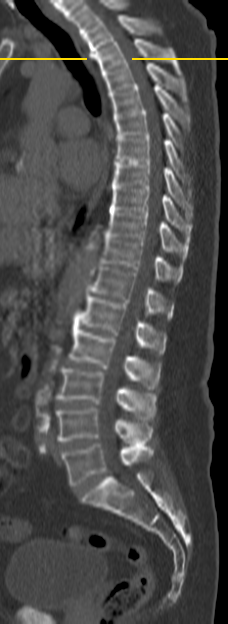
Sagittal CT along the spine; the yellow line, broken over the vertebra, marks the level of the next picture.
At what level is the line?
The line crosses the T3 vertebral body.
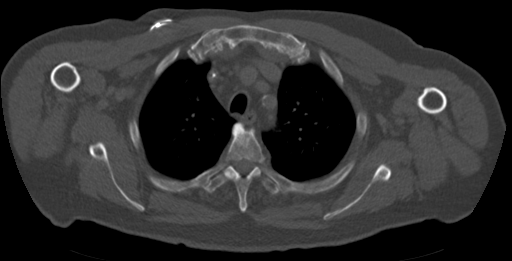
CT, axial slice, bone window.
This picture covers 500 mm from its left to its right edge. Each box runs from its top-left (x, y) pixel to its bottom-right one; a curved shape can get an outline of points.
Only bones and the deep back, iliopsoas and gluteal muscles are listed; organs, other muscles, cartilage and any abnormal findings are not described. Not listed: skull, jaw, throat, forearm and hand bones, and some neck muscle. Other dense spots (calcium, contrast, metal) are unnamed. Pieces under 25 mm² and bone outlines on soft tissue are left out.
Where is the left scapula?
Outline (381, 163) (390, 169) (387, 180) (373, 182) (348, 208) (330, 217) (324, 217) (359, 196).
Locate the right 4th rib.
Outline (222, 163) (221, 169) (209, 178) (204, 187) (194, 185) (179, 191) (166, 190) (158, 187) (151, 179) (153, 177) (183, 183).
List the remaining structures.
Part of T4: outline (228, 166) (231, 166) (239, 176) (226, 176) (222, 184) (218, 185) (214, 190) (206, 190) (209, 181) (217, 175) (223, 175) (224, 169) and (263, 178) to (277, 193) and (248, 168) to (260, 177)
Right deep back muscles: (201, 185) to (236, 211)
Right 2nd rib: (155, 49) to (177, 76)
T3 vertebra: (228, 124) to (262, 160) and (231, 177) to (251, 210)
Left humerus: (417, 86) to (446, 113)
Right scapula: outline (98, 141) (104, 144) (116, 183) (143, 209) (137, 208) (123, 196) (115, 185) (108, 167) (92, 157) (90, 145)
Left 3rd rib: (357, 112) to (365, 136)
Right 1st rib: (188, 39) to (207, 62)
Left 1st rib: (295, 38) to (308, 62)
Right humerus: (50, 61) to (80, 92)
Right 3rd rib: (131, 121) to (139, 148)
Left 4th rib: outline (352, 161) (350, 170) (339, 182) (314, 193) (280, 190) (263, 169) (263, 163) (268, 170) (292, 183) (310, 185) (331, 177)
Left deep back muscles: (249, 185) to (280, 211)
Left 2nd rib: (320, 52) to (342, 85)
Sternum: (215, 25) to (285, 48)